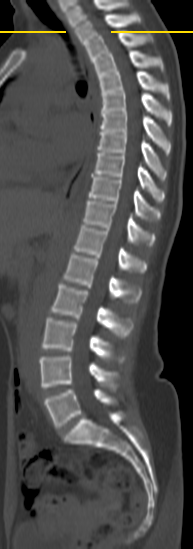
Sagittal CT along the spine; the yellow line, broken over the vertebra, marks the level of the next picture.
Level: T2.
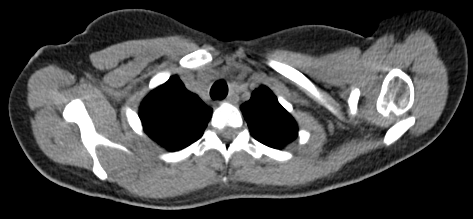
CT, axial slice, soft-tissue window.
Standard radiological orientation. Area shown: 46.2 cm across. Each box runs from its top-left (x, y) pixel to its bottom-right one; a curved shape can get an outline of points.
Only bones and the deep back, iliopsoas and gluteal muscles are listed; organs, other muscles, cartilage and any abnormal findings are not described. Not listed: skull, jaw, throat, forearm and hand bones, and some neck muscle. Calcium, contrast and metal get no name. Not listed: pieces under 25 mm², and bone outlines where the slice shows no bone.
On this slice:
- T2 vertebra: (212, 104) to (241, 126)
- Part of T3: outline (212, 133) (224, 146) (225, 152) (229, 151) (230, 144) (239, 133) (243, 133) (246, 143) (252, 144) (260, 156) (255, 157) (244, 148) (233, 148) (225, 159) (224, 153) (215, 146) (210, 146) (201, 154) (195, 154) (199, 144) (204, 143)
- Left 1st rib: (278, 98) to (291, 111)
- Left 2nd rib: (299, 130) to (308, 142)
- Left 3rd rib: (252, 140) to (291, 159)
- Right 1st rib: (149, 73) to (169, 88)
- Right 2nd rib: (127, 109) to (141, 134)
- Right 3rd rib: (162, 141) to (200, 160)
- Left clavicle: outline (270, 62) (288, 66) (300, 73) (332, 109) (306, 88) (270, 66)
- Right clavicle: (179, 50) to (210, 66)
- Left humerus: (377, 68) to (413, 117)
- Left scapula: (384, 113) to (413, 144) and (348, 90) to (361, 120)
- Right scapula: outline (73, 99) (83, 103) (102, 136) (106, 135) (114, 144) (116, 141) (117, 145) (128, 148) (140, 161) (124, 149) (101, 145) (96, 154) (106, 176) (98, 176) (93, 169) (93, 159) (82, 142) (79, 126) (63, 115) (65, 106)
- Left deep back muscles: (232, 150) to (257, 176)
- Right deep back muscles: (193, 149) to (221, 176)